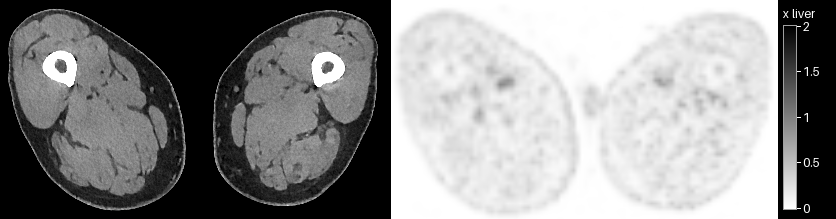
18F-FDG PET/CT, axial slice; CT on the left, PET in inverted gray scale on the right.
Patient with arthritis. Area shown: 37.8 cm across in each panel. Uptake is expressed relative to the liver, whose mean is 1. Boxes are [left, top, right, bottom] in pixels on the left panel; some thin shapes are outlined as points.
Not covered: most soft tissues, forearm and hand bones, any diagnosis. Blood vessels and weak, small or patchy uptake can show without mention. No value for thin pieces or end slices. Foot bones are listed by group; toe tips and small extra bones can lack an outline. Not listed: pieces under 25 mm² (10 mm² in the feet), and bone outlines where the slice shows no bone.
The slice passes through the thighs.
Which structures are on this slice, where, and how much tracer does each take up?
Left femur [312, 50, 344, 85]: about 0.1 x liver. Right femur, [43, 48, 77, 85], about 0.1 x liver.